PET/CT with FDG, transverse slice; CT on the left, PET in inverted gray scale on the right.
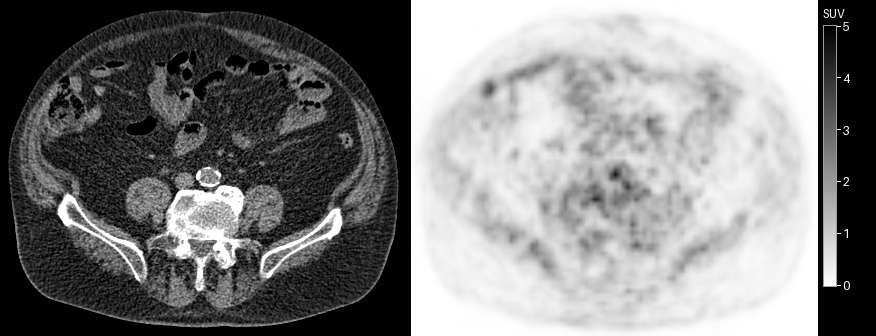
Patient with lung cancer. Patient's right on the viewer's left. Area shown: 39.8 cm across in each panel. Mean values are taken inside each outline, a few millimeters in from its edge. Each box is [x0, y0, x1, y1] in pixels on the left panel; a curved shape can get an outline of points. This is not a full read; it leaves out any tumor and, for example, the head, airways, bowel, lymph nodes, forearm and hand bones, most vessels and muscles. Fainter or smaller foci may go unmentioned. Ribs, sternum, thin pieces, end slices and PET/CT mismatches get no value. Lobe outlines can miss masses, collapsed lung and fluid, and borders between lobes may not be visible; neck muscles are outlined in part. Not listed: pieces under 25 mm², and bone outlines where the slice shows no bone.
Level of the iliac crests.
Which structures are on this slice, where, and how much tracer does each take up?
Aorta at [198, 167, 219, 184]. Inferior vena cava, [175, 173, 193, 187], SUVmean about 1.8. Left deep back muscles [209, 270, 257, 306]: SUVmean about 0.9. Right deep back muscles [149, 259, 193, 304]: SUVmean about 0.8. Left gluteus medius at [280, 244, 330, 272]. Right gluteus medius, [68, 233, 127, 275], SUVmean about 0.9. The left psoas is at [246, 187, 280, 229], SUVmean about 1.4. Right psoas, [128, 179, 168, 219], SUVmean about 1.6. Right iliacus at [101, 223, 125, 235]. Left ilium, outline 337,207 342,217 339,232 292,253 274,268 268,278 260,276 263,254 301,239, SUVmean about 1.5. The right ilium is at outline 66,193 74,197 80,210 97,227 118,239 128,240 142,251 147,267 144,281 135,278 128,262 110,244 79,227 64,224 58,215 58,205, SUVmean about 1.6. Vertebrae (parts of two levels) [221, 187, 242, 204] and [189, 191, 222, 199] and outline 180,191 188,193 177,199 174,207 177,213 191,210 188,218 200,227 217,228 232,239 250,239 250,244 234,250 233,264 228,264 222,250 214,250 217,243 214,238 188,238 188,249 181,249 177,255 149,246 152,237 168,230 169,208 and [225, 199, 239, 213] and [180, 250, 188, 256] and [214, 253, 227, 267] and [195, 257, 205, 289]: SUVmean about 1.8.